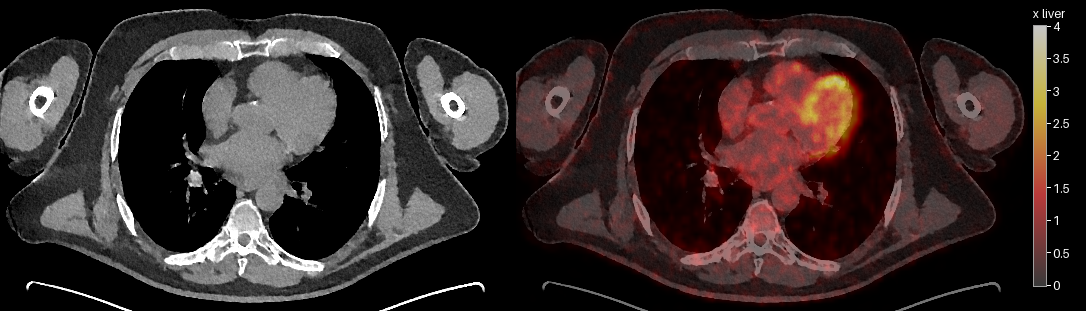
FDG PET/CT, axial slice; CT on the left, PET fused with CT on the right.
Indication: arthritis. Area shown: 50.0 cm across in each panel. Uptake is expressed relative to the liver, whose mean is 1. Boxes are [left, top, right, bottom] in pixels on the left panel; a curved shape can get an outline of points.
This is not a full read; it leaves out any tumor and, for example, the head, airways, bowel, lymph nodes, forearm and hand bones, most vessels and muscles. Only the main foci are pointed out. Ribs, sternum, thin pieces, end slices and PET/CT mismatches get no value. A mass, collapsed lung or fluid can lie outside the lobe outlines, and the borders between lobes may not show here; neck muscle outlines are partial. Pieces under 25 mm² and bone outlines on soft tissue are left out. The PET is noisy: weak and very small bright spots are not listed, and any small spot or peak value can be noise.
The slice passes through the chest.
| Structure | Location | Uptake |
|---|---|---|
| lower lobe of the left lung | [270, 171, 370, 259] | about 0.3 x liver |
| lower lobe of the right lung | [126, 180, 235, 251] | about 0.3 x liver |
| middle lobe of the right lung | [118, 58, 217, 196] | about 0.2 x liver |
| upper lobe of the left lung | [292, 55, 380, 202] | about 0.3 x liver |
| heart muscle | outline 317,75 330,79 336,89 339,98 336,123 319,148 310,154 294,154 289,146 308,141 320,129 326,115 326,98 320,89 308,89 282,125 272,110 301,79 | about 2.1 x liver |
| left atrium | [218, 132, 287, 180] | about 0.9 x liver |
| right atrium | [201, 82, 233, 132] | about 1.0 x liver |
| left ventricle | [271, 89, 325, 146] | about 1.7 x liver |
| right ventricle | [244, 61, 302, 109] | about 1.0 x liver |
| aorta | [232, 103, 264, 130] and [256, 184, 283, 211] | about 1.0 x liver |
| left paraspinal muscles | [248, 256, 293, 283] | about 0.4 x liver |
| right paraspinal muscles | [197, 255, 236, 277] | about 0.4 x liver |
| left humerus | [441, 92, 464, 117] | about 0.2 x liver |
| right humerus | [29, 86, 52, 114] | about 0.2 x liver |
| sternum | [233, 40, 271, 58] | - |
| vertebrae (parts of two levels) | [210, 201, 277, 263] and [238, 260, 246, 274] | about 0.8 x liver |
| right ribs | [111, 107, 122, 160] and [117, 195, 134, 234] and outline 224,228 226,238 211,251 208,258 182,265 164,260 172,255 200,249 | - |
| left ribs | [374, 87, 387, 138] and [369, 179, 385, 225] and outline 264,231 285,252 306,261 322,263 322,269 308,271 284,265 262,241 | - |